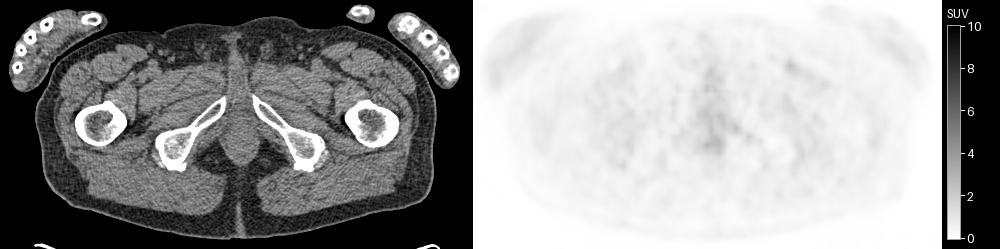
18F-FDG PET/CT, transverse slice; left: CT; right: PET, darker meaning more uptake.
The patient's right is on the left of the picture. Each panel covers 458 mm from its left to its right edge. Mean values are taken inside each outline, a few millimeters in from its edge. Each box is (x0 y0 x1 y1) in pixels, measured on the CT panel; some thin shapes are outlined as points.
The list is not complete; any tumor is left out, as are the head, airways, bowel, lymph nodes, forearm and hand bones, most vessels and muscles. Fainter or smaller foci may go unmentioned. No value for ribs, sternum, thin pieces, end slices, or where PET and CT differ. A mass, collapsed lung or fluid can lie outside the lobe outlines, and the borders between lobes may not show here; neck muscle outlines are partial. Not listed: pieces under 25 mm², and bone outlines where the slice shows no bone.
The slice passes through the pelvis.
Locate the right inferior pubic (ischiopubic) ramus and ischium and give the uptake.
Outline 222,97 224,110 196,134 185,156 184,169 168,169 156,147 157,136 189,127; SUVmean 0.6.
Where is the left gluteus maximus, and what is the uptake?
At (260 153 402 213); SUVmean 0.6.
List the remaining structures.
Right gluteus maximus: (73 151 221 212); SUVmean 0.5
Right iliopsoas: (111 84 135 107); SUVmean 0.9
Left iliopsoas: (336 82 362 104); SUVmean 0.9
Left inferior pubic (ischiopubic) ramus and ischium: outline 253,94 290,127 321,137 324,149 312,170 294,169 290,148 257,115; SUVmean 0.5
Left femur: (345 100 398 147); SUVmean 0.5
Right femur: (75 101 126 146); SUVmean 0.6